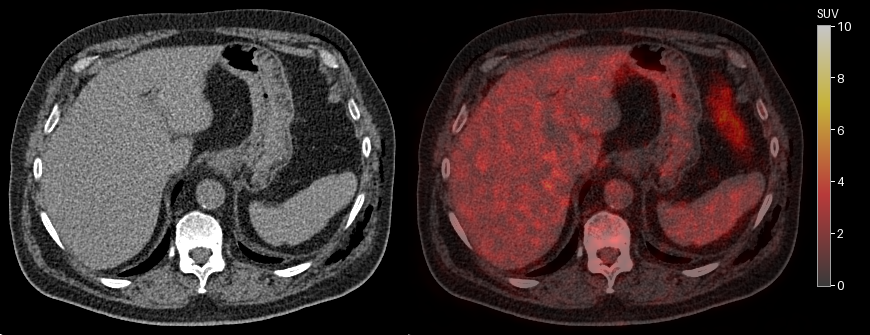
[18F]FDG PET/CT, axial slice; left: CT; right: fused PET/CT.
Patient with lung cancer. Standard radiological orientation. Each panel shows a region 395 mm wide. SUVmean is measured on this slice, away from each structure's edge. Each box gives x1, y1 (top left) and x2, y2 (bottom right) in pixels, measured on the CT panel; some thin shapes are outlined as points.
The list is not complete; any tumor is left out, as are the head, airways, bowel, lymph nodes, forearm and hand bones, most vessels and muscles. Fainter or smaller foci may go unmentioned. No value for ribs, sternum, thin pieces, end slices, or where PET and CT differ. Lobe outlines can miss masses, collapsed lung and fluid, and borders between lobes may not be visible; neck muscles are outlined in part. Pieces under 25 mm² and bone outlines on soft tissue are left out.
Lower chest and upper abdomen.
[{"structure": "liver", "location": "x1=43 y1=46 x2=222 y2=268", "uptake": "SUVmean about 2.1"}, {"structure": "left lower lobe", "location": "x1=243 y1=247 x2=276 y2=262"}, {"structure": "right lower lobe", "location": "outline 166,236 168,236 167,249 154,265 145,271 123,274 150,260"}, {"structure": "spleen", "location": "x1=249 y1=172 x2=356 y2=245", "uptake": "SUVmean about 1.9"}, {"structure": "stomach", "location": "x1=214 y1=41 x2=294 y2=189", "uptake": "SUVmean about 1.3"}, {"structure": "aorta", "location": "x1=195 y1=179 x2=225 y2=209", "uptake": "SUVmean about 1.8"}, {"structure": "inferior vena cava", "location": "x1=166 y1=158 x2=183 y2=172"}, {"structure": "left deep back muscles", "location": "x1=209 y1=269 x2=271 y2=302", "uptake": "SUVmean about 0.6"}, {"structure": "right deep back muscles", "location": "x1=132 y1=272 x2=196 y2=303", "uptake": "SUVmean about 0.7"}, {"structure": "vertebrae (parts of two levels)", "location": "x1=175 y1=212 x2=225 y2=268 and outline 208,263 216,264 222,269 212,271 207,276 203,284 205,291 200,292 198,291 201,286 198,276 194,272 184,272 183,269 186,266 202,267", "uptake": "SUVmean about 2.0"}, {"structure": "right ribs", "location": "x1=44 y1=104 x2=59 y2=131 and x1=34 y1=158 x2=40 y2=177 and x1=41 y1=212 x2=62 y2=246 and x1=100 y1=278 x2=128 y2=286"}, {"structure": "left ribs", "location": "x1=348 y1=99 x2=359 y2=118 and x1=363 y1=136 x2=370 y2=155 and x1=346 y1=193 x2=364 y2=226 and x1=275 y1=263 x2=310 y2=275"}]
Focal uptake in the lower chest or upper abdomen, left of the midline, at x1=311 y1=109 x2=319 y2=122: peak SUV 4.5 in this picture. A focus of increased uptake lies in the lower chest or upper abdomen, left of the midline, at x1=322 y1=118 x2=330 y2=127; peak SUV 4.5 in this picture.